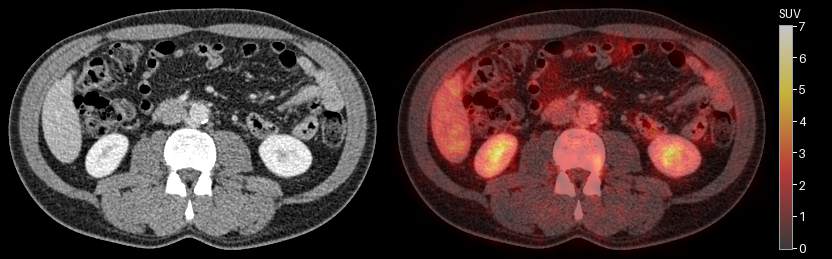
FDG PET/CT, axial view; left: CT; right: fused PET/CT.
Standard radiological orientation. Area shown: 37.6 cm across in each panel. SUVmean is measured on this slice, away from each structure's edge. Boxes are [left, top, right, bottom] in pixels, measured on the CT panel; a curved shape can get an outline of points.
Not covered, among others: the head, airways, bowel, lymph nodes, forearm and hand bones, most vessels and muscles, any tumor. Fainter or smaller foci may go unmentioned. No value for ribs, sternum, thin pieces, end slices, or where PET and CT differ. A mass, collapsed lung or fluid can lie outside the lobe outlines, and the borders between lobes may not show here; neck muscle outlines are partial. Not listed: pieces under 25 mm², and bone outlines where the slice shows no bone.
The slice passes through the abdomen.
| Structure | Location | Uptake |
|---|---|---|
| left kidney | [259, 134, 311, 176] | SUVmean 3.1 |
| right kidney | [85, 133, 128, 176] | SUVmean 3.6 |
| liver | [42, 71, 81, 163] | SUVmean 2.7 |
| aorta | [189, 104, 209, 124] | SUVmean 2.4 |
| inferior vena cava | [162, 105, 186, 124] | SUVmean 1.6 |
| left deep back muscles | [196, 187, 271, 232] | SUVmean 0.8 |
| right deep back muscles | [104, 185, 183, 232] | SUVmean 0.8 |
| left psoas | [215, 131, 251, 175] | SUVmean 0.8 |
| right psoas | [132, 133, 165, 175] | SUVmean 0.7 |
| vertebrae (parts of two levels) | [164, 130, 215, 195] and [172, 182, 185, 195] and [195, 184, 205, 193] and [186, 205, 192, 218] | SUVmean 2.3 |
Increased uptake in or close to the left kidney lies at [276, 149, 284, 155]; peak SUV 5.7 in this picture. Increased uptake in or close to the right kidney lies at [102, 144, 114, 160]; peak SUV 5.9 in this picture.